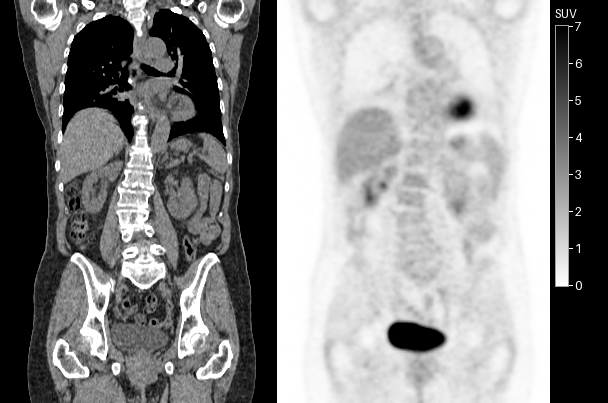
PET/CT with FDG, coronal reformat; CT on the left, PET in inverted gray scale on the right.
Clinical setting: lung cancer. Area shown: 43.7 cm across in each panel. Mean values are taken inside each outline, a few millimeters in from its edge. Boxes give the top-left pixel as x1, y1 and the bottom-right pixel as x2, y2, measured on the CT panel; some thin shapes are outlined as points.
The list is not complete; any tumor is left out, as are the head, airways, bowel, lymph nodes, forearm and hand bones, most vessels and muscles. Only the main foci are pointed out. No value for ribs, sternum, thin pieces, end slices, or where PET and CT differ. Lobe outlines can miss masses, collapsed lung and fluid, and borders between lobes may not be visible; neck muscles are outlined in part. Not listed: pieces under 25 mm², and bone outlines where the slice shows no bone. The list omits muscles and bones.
The plane lies in the middle of the trunk.
The left adrenal gland is at x1=162 y1=154 x2=168 y2=160. Right adrenal gland: x1=115 y1=150 x2=119 y2=155. Urinary bladder x1=112 y1=322 x2=166 y2=350: peak above SUV 7, the top of the scale. Left kidney x1=167 y1=178 x2=196 y2=218: SUVmean 2.3. Right kidney x1=81 y1=161 x2=121 y2=213: SUVmean 2.5. Liver x1=59 y1=109 x2=123 y2=183: SUVmean 2.5. The left lower lobe is at outline 199,112 198,119 201,120 202,124 221,127 224,143 212,132 183,132 172,136 169,140 169,133 173,124 190,122 197,117 and x1=195 y1=105 x2=198 y2=110, SUVmean 0.5. The right lower lobe is at outline 115,79 114,83 109,83 106,86 105,91 116,92 120,99 125,99 132,107 133,110 127,114 127,121 133,131 131,138 128,138 122,130 114,112 99,106 87,106 75,111 62,130 63,97 67,96 65,94 68,96 76,92 83,92 89,88 98,88 and x1=118 y1=84 x2=130 y2=91, SUVmean 0.9. Right middle lobe: x1=64 y1=86 x2=88 y2=96. Left upper lobe x1=150 y1=9 x2=221 y2=126: SUVmean 0.6. The right upper lobe is at x1=65 y1=15 x2=132 y2=87, SUVmean 0.5. Spleen, x1=200 y1=133 x2=227 y2=171, SUVmean 1.9. The stomach is at x1=170 y1=137 x2=191 y2=149, SUVmean 2.9. Myocardium x1=172 y1=97 x2=194 y2=121: SUVmean 6.5. Left atrium: x1=139 y1=84 x2=161 y2=100. Aorta, x1=150 y1=116 x2=169 y2=153 and x1=146 y1=37 x2=166 y2=57, SUVmean 1.7. Pulmonary artery, x1=155 y1=58 x2=170 y2=70, SUVmean 1.8.
Increased uptake in or close to the right kidney lies at x1=89 y1=189 x2=94 y2=201 and x1=104 y1=184 x2=107 y2=186; highest among them: peak SUV 4.9 in this picture.